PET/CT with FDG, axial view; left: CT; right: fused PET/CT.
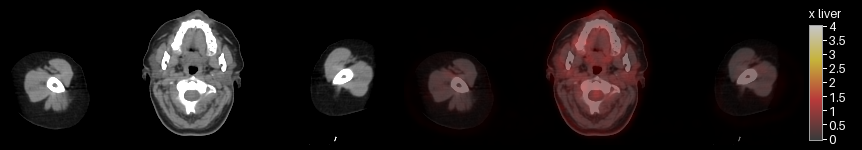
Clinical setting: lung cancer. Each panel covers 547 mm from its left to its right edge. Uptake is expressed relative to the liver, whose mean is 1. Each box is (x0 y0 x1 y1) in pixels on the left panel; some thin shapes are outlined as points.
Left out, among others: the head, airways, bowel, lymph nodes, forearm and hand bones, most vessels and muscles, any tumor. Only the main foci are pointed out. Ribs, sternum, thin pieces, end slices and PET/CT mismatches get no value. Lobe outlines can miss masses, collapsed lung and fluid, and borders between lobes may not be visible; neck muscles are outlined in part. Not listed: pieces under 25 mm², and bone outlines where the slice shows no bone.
Level of the upper cervical spine.
Outlined structures:
- Left humerus: (334 68 353 83)
- Right humerus: (47 77 62 91)
- Cervical vertebrae (parts of two levels): (177 80 186 89) and (196 81 215 92) and outline 190,82 193,82 196,87 188,88 182,94 182,97 186,101 193,103 193,111 187,113 186,107 179,97 179,90